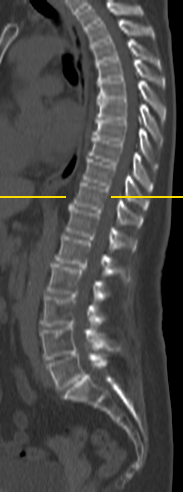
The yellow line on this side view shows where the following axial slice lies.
The slice is at T11.
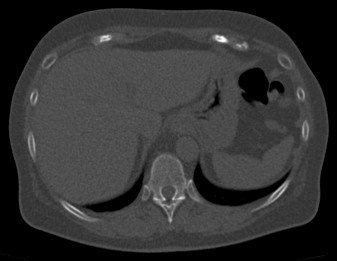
Transverse CT slice, bone window.
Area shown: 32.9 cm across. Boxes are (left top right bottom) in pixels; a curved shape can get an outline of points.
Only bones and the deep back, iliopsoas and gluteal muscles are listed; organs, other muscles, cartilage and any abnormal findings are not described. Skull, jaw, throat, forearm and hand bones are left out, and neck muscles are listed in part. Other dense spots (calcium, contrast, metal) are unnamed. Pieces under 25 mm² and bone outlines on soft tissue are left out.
[{"structure": "part of T10", "location": "(158 201 178 221)"}, {"structure": "T11 vertebra", "location": "(148 153 186 200)"}, {"structure": "left 7th rib", "location": "(278 55 291 68)"}, {"structure": "left 8th rib", "location": "(296 87 304 100)"}, {"structure": "left 9th rib", "location": "(302 119 307 140)"}, {"structure": "left 10th rib", "location": "(255 179 289 209)"}, {"structure": "left 11th rib", "location": "(186 180 201 201)"}, {"structure": "right 7th rib", "location": "(42 53 57 68)"}, {"structure": "right 8th rib", "location": "(30 89 37 103)"}, {"structure": "right 9th rib", "location": "(28 130 35 158)"}, {"structure": "right 10th rib", "location": "(59 199 97 220)"}, {"structure": "right 11th rib", "location": "(142 185 150 200)"}, {"structure": "left deep back muscles", "location": "(175 206 235 231)"}, {"structure": "right deep back muscles", "location": "(108 207 164 235)"}]